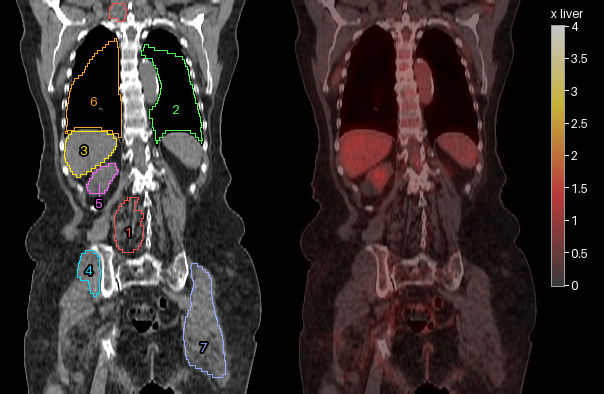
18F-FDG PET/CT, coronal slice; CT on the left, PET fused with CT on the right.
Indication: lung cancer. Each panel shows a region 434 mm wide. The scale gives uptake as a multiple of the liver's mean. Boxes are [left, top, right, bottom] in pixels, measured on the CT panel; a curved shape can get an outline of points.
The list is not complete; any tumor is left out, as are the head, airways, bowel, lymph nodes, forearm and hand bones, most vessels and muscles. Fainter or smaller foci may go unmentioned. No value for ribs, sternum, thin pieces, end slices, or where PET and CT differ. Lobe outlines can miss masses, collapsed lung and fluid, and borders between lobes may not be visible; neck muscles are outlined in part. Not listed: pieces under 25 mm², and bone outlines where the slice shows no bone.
The plane lies in the back part of the trunk.
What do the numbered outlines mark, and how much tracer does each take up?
1: right deep back muscles, mean uptake 0.2 times the liver's
2: left lower lobe, mean uptake 0.2 times the liver's
3: liver, mean uptake on this slice 1.0 times the whole liver's mean
4: right gluteus medius, mean uptake 0.2 times the liver's
5: right kidney, mean uptake 1.0 times the liver's
6: right lower lobe, mean uptake 0.2 times the liver's
7: left gluteus maximus, mean uptake 0.2 times the liver's
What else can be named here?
Left upper lobe: [146, 31, 181, 55]; mean uptake 0.2 times the liver's
Right upper lobe: outline 93,28 105,28 111,34 115,34 115,37 113,40 108,40 101,49 97,49 93,53 81,74 78,74 73,80 76,53 88,37 89,31 92,31; mean uptake 0.3 times the liver's
Spleen: [163, 131, 200, 168]; mean uptake 0.7 times the liver's
Aorta: [139, 59, 158, 105]; mean uptake 0.7 times the liver's
Left deep back muscles: [153, 178, 183, 262] and [134, 0, 151, 21]; mean uptake 0.2 times the liver's
Right gluteus maximus: [60, 281, 88, 334]; mean uptake 0.2 times the liver's
Left ilium: [173, 253, 187, 287]; mean uptake 0.3 times the liver's
Right ilium: [91, 244, 117, 296]; mean uptake 0.4 times the liver's
Right ischium: [103, 338, 114, 359]
Sacrum: [116, 253, 179, 290]; mean uptake 0.4 times the liver's
Left scapula: outline 200,13 203,13 203,21 200,25 200,33 202,34 203,38 202,46 208,59 208,71 211,78 211,93 207,93 207,59 202,46 200,34 195,27 191,27 190,24 184,24 184,22 191,22 192,19 196,19 197,16 200,15 and [210, 0, 217, 2]; mean uptake 0.3 times the liver's
Right scapula: outline 45,0 58,0 58,8 61,9 65,18 70,19 71,22 82,22 83,19 83,24 70,24 69,27 65,27 62,31 58,49 55,50 54,71 51,78 52,90 48,90 48,84 53,71 54,50 58,46 59,34 63,25 60,19 57,18 55,9 48,5
Vertebrae (parts of 17 levels): [128, 3, 131, 8] and [127, 13, 133, 21] and [111, 19, 150, 27] and [121, 28, 140, 46] and [121, 47, 137, 62] and [121, 63, 136, 74] and [122, 75, 139, 87] and [122, 84, 142, 99] and [124, 100, 144, 115] and [124, 113, 147, 130] and [124, 131, 147, 146] and [145, 147, 150, 158] and [127, 150, 132, 162] and [128, 163, 162, 190] and [133, 181, 136, 193] and [153, 181, 158, 190] and [144, 191, 151, 205] and [146, 210, 150, 221] and [147, 225, 151, 237] and [146, 238, 150, 246]; mean uptake 0.7 times the liver's
Right ribs: [103, 22, 112, 27] and [78, 31, 85, 40] and [117, 31, 121, 37] and [70, 53, 74, 62] and [67, 69, 70, 77] and [64, 84, 68, 93] and [62, 100, 66, 108] and [62, 119, 64, 127] and [60, 141, 63, 149] and [63, 166, 66, 174] and [78, 184, 81, 190] and [92, 206, 96, 212]
Left ribs: [151, 19, 173, 27] and [141, 31, 145, 37] and [181, 38, 186, 46] and [187, 59, 190, 65] and [190, 72, 194, 77] and [194, 84, 197, 93] and [198, 103, 202, 108] and [203, 122, 206, 130] and [204, 141, 206, 149] and [202, 163, 206, 171] and [190, 184, 195, 193]